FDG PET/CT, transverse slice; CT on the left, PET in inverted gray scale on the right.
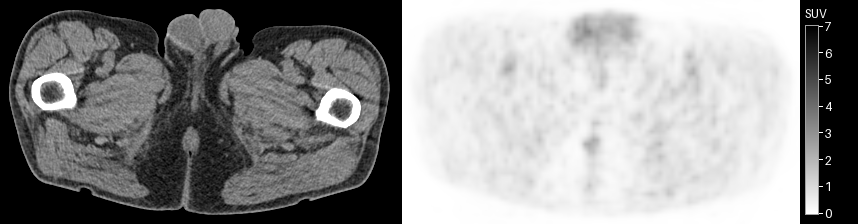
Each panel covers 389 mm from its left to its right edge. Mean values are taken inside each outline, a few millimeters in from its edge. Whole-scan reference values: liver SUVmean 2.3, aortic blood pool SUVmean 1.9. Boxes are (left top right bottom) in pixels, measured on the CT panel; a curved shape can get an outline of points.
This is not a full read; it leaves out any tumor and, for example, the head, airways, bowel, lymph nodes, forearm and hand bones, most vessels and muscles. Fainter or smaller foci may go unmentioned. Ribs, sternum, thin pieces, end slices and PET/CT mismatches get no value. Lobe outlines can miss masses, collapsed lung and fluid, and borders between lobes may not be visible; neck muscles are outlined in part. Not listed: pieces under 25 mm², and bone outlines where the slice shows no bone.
Level of the upper thighs, below the pelvic bones.
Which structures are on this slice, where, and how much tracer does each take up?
Outlined structures:
Left gluteus maximus: (226 139 356 202); mean SUV 0.7
Right gluteus maximus: (33 124 139 192); mean SUV 0.6
Left femur: (317 88 360 127); mean SUV 0.6
Right femur: (32 72 75 109); mean SUV 0.5